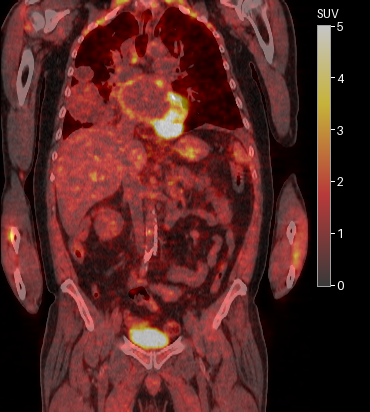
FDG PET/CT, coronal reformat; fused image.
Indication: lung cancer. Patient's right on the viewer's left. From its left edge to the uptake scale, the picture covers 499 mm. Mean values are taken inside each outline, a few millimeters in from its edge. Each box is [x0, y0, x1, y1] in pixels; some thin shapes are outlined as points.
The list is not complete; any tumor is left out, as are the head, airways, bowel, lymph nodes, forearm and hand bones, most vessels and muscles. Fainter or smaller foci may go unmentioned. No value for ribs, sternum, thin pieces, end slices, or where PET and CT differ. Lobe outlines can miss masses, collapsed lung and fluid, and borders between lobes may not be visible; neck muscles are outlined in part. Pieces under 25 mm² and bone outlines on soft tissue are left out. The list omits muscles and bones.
The plane lies in the middle of the trunk.
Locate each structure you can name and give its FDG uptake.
Anatomy and uptake:
- Left adrenal gland: [165, 172, 180, 194]
- Urinary bladder: [128, 328, 167, 349]; peak over SUV 5, where the scale ends
- Right kidney: [94, 208, 123, 239]; SUVmean about 1.6
- Liver: [55, 124, 146, 235]; SUVmean about 1.5
- Left lower lobe: [181, 77, 241, 130]; SUVmean about 0.8
- Right lower lobe: [63, 112, 93, 138] and [103, 97, 109, 106]
- Right middle lobe: [91, 77, 109, 98] and [72, 79, 76, 85]
- Left upper lobe: [155, 7, 225, 93]; SUVmean about 0.8
- Right upper lobe: [75, 13, 137, 76] and [108, 69, 112, 72]; SUVmean about 0.7
- Pancreas: [172, 167, 207, 184]; SUVmean about 1.3
- Spleen: [232, 142, 246, 162]; SUVmean about 2.0
- Stomach: [172, 137, 208, 160]; SUVmean about 2.0
- Myocardium: [158, 103, 184, 132]; SUVmean about 4.5
- Left atrium: [120, 77, 170, 119]; SUVmean about 1.3
- Right atrium: [126, 112, 133, 119]
- Left ventricle: [164, 110, 171, 119]
- Aorta: [145, 200, 156, 246] and [146, 41, 165, 57]; SUVmean about 1.4
- Left external iliac artery: [186, 309, 191, 315]
- Left common iliac artery: [153, 247, 156, 254]
- Right iliac artery: [140, 247, 152, 276]
- Right external iliac artery: [112, 307, 117, 317]
- Left external iliac or femoral vein: [183, 315, 191, 332]
- Right external iliac vein: [112, 313, 121, 332]
- Inferior vena cava: [122, 167, 143, 250] and [115, 112, 138, 141]; SUVmean about 1.2
- Portal and splenic vein: [171, 172, 176, 177]
- Pulmonary artery: [113, 66, 139, 80] and [154, 58, 172, 72]; SUVmean about 0.9
Focal uptake in the lower neck, left of the midline, next to a left rib, at [165, 0, 183, 3]: peak SUV 4.0 in this picture. There is a focus of increased uptake in the chest, right of the midline (peak SUV 3.7 in this picture), at [132, 54, 136, 63]. A focus of increased uptake lies in the lower neck, right of the midline, at [115, 0, 128, 5]; peak SUV 3.6 in this picture. Focal uptake in the lower neck or upper chest, right of the midline, next to a right rib, at [96, 17, 104, 23]: peak SUV 3.6 in this picture. There is a focus of increased uptake in the lower neck or upper chest, left of the midline, next to the left upper lobe and a left rib (peak SUV 3.3 in this picture), at [186, 7, 196, 18]. There is a focus of increased uptake in the chest, left of the midline, next to the left upper lobe (peak SUV 2.9 in this picture), at [207, 24, 210, 27].